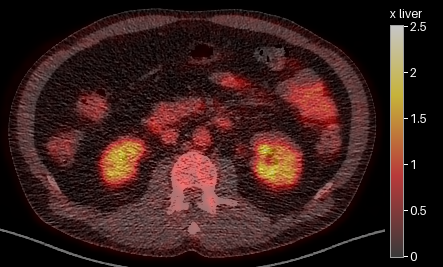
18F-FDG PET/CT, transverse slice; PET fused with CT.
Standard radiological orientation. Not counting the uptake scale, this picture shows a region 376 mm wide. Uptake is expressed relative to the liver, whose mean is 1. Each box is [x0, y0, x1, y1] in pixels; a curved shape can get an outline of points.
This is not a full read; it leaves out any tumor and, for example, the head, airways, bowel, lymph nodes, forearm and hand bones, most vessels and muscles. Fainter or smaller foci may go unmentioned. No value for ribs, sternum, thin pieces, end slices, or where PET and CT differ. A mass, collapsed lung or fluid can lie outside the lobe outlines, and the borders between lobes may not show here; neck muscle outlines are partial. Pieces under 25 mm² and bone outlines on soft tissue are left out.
Abdomen.
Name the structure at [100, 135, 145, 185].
Right kidney, mean uptake 1.4 times the liver's.
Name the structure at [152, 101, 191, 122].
Pancreas, mean uptake 0.6 times the liver's.
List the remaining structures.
Left kidney: [252, 130, 303, 186]; mean uptake 1.2 times the liver's
Left psoas: [217, 158, 236, 194]; mean uptake 0.2 times the liver's
Aorta: [192, 127, 211, 146]; mean uptake 0.7 times the liver's
Right deep back muscles: [104, 205, 187, 246]; mean uptake 0.2 times the liver's
Right psoas: [149, 159, 168, 195]; mean uptake 0.3 times the liver's
Inferior vena cava: [161, 129, 177, 143]
Right rib: [49, 176, 59, 189]
Vertebrae (parts of two levels): [168, 151, 236, 214] and [178, 202, 188, 209] and [198, 202, 205, 209] and [188, 222, 199, 232]; mean uptake 0.8 times the liver's
Left deep back muscles: [201, 207, 270, 246]; mean uptake 0.2 times the liver's
Left rib: [315, 182, 331, 197]
Stomach: [182, 38, 226, 66]; mean uptake 0.2 times the liver's